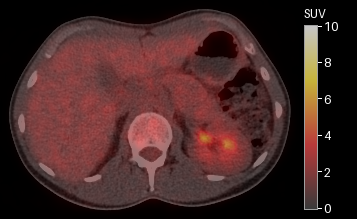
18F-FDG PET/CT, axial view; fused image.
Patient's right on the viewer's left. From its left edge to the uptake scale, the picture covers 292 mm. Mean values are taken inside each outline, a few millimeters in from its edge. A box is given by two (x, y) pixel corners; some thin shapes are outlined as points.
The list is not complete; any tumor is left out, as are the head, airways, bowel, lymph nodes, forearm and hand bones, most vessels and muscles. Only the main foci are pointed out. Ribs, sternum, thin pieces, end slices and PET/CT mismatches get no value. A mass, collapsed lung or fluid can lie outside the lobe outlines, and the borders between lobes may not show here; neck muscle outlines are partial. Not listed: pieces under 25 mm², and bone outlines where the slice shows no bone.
Abdomen.
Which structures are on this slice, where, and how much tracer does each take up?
Structures:
- Gallbladder: (98, 61)-(117, 86)
- Left kidney: (209, 123)-(251, 168) and (187, 141)-(206, 156); mean SUV 2.7
- Liver: (26, 29)-(211, 179); mean SUV 1.8
- Pancreas: (169, 77)-(206, 116) and (210, 112)-(225, 119); mean SUV 1.9
- Stomach with its contents: (190, 30)-(243, 85); mean SUV 0.8
- Aorta: (155, 97)-(171, 111)
- IVC: (118, 97)-(138, 112)
- Left paraspinal muscles: (156, 166)-(214, 197); mean SUV 0.6
- Right paraspinal muscles: (83, 169)-(146, 197); mean SUV 0.6
- Left psoas muscle: (173, 127)-(180, 151)
- Right psoas muscle: (119, 135)-(128, 154)
- Vertebra: (129, 112)-(171, 189); mean SUV 2.4
- Right ribs: (29, 72)-(35, 86) and (19, 113)-(23, 131) and (39, 163)-(52, 174) and (84, 175)-(100, 180)
- Left ribs: (246, 46)-(254, 52) and (261, 67)-(268, 79) and (275, 103)-(280, 116) and (255, 152)-(266, 165) and (209, 175)-(223, 179)
Increased uptake in or close to the left kidney lies at (199, 133)-(211, 143) and (222, 138)-(234, 149); highest among them: SUV up to 5.9 here.